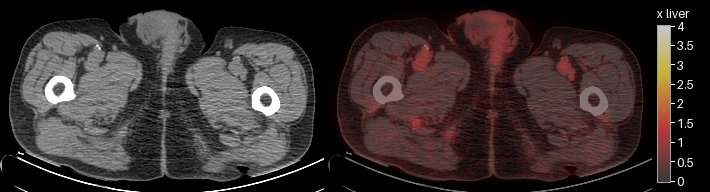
[18F]FDG PET/CT, axial view; left: CT; right: fused PET/CT.
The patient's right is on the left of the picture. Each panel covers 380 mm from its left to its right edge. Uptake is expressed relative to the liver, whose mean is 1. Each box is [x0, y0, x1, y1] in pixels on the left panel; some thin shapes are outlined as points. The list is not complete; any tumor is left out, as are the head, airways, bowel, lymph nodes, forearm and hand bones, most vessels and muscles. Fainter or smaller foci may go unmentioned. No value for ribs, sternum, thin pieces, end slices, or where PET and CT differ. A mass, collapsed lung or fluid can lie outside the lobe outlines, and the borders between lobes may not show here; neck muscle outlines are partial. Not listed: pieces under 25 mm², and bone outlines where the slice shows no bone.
Upper thighs.
On this slice:
- Left gluteus maximus: [213, 129, 285, 166]; mean uptake 0.3 times the liver's
- Right gluteus maximus: [37, 119, 126, 167]; mean uptake 0.3 times the liver's
- Left femur: [252, 86, 279, 115]; mean uptake 0.2 times the liver's
- Right femur: [45, 75, 75, 103]; mean uptake 0.3 times the liver's